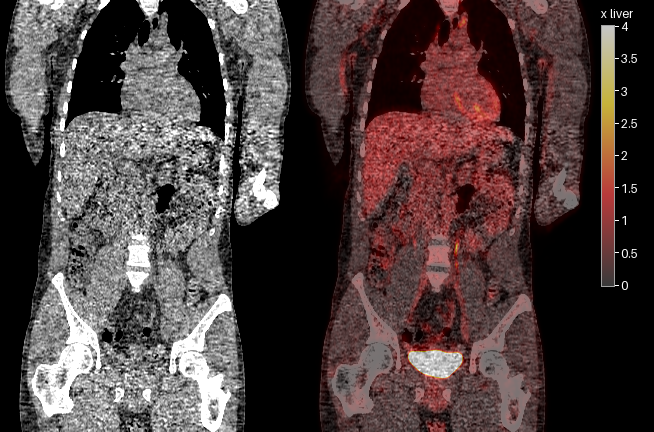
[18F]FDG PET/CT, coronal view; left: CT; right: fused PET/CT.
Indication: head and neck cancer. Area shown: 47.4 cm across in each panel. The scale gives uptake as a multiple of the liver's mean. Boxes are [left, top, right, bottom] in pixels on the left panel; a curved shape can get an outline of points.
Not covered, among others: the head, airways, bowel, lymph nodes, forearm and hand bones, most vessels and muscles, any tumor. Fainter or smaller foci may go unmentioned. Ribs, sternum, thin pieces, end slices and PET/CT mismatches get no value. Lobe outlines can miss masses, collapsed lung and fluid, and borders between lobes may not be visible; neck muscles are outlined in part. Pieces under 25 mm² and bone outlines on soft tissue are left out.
The plane lies in the middle of the trunk.
Bladder, [115, 360, 151, 369], peak above the display maximum of 4 x liver. Gallbladder at [101, 174, 108, 179]. Liver, [61, 113, 207, 219], mean uptake on this slice 1.0 times the whole liver's mean. Lower lobe of the left lung at [198, 120, 222, 140]. Lower lobe of the right lung [65, 98, 119, 126]: about 0.3 x liver. Middle lobe of the right lung [70, 66, 123, 104]: about 0.2 x liver. Upper lobe of the left lung, [159, 0, 224, 122], about 0.2 x liver. The upper lobe of the right lung is at [76, 0, 142, 68], about 0.2 x liver. Pancreas [157, 164, 172, 184] and [129, 177, 135, 185]: about 0.7 x liver. Stomach with its contents, [175, 142, 203, 170], about 0.8 x liver. Heart muscle outline 175,78 186,79 196,92 200,108 197,121 192,123 171,123 162,121 154,112 153,103 156,98 162,112 172,119 189,119 194,115 195,103 192,95 186,85 175,81: about 1.0 x liver. Left atrium [135, 69, 173, 97]: about 0.8 x liver. Right atrium, [121, 78, 149, 110], about 0.8 x liver. Left ventricle [157, 81, 194, 118]: about 1.1 x liver. The right ventricle is at [145, 111, 158, 119]. The aorta is at [149, 34, 167, 46] and [141, 185, 148, 214], about 0.8 x liver. Left iliac artery: outline 151,265 152,265 152,267 154,269 155,269 155,276 156,277 156,285 157,286 157,289 158,290 158,295 159,296 159,299 160,300 160,304 161,305 161,314 162,315 161,315 161,310 160,309 160,300 158,298 158,296 157,295 157,290 156,289 156,287 153,285 153,277 152,276 151,276. The left iliac vein is at [160, 319, 167, 342] and [145, 272, 152, 285]. Right iliac vein: outline 123,272 125,275 124,286 120,290 114,308 109,314 108,312 118,286 118,280. IVC at [133, 119, 137, 122]. The pulmonary artery is at [139, 47, 174, 65], about 0.8 x liver. The left gluteus medius is at [212, 316, 234, 364], about 0.3 x liver. Right gluteus medius [29, 287, 58, 365]: about 0.3 x liver. Left gluteus minimus [207, 316, 222, 365]: about 0.2 x liver. Right gluteus minimus outline 57,302 61,303 67,319 66,339 59,347 56,355 52,356 48,362 45,362 46,357 53,349 57,327 59,326 55,315: about 0.3 x liver. Left iliopsoas muscle, [157, 262, 214, 339], about 0.2 x liver. The right iliopsoas muscle is at [64, 243, 120, 328], about 0.2 x liver. Left iliac bone and acetabulum outline 220,294 227,296 230,309 218,312 214,316 203,332 202,349 191,350 180,359 176,359 175,369 170,372 168,363 170,362 173,343 183,340 197,326 198,322 213,307: about 0.4 x liver. Left pubis at [142, 388, 150, 400]. Right iliac bone and acetabulum outline 58,272 61,272 62,275 62,286 64,287 66,298 95,334 100,360 99,368 95,367 95,360 82,346 68,346 67,340 70,336 70,327 67,313 56,287 51,283 52,278: about 0.3 x liver. The right ischiopubic ramus is at [115, 387, 123, 400]. Left femur [178, 351, 229, 431]: about 0.2 x liver. Right femur, [31, 344, 92, 416], about 0.2 x liver. Left humerus, [252, 168, 265, 200], about 0.1 x liver. Right humerus at [37, 0, 53, 5]. The left scapula is at [225, 0, 246, 14], about 0.5 x liver. Right scapula, [50, 0, 63, 9], about 0.3 x liver. The vertebrae (parts of five levels) are at [140, 0, 158, 11] and [146, 12, 151, 14] and [132, 236, 141, 238] and [127, 246, 148, 266] and [127, 272, 145, 285], about 0.7 x liver. The right ribs are at [100, 0, 108, 8] and [81, 31, 84, 39] and [73, 60, 75, 69] and [67, 82, 70, 91] and [63, 103, 66, 113] and [60, 119, 63, 131] and [60, 144, 63, 156] and [59, 171, 59, 181] and [57, 193, 59, 201] and [59, 214, 62, 220]. Left ribs at [209, 21, 213, 28] and [218, 54, 222, 63] and [223, 79, 226, 90] and [226, 103, 228, 115] and [225, 126, 228, 138] and [220, 157, 223, 170] and [219, 186, 221, 194] and [216, 209, 218, 216].
Increased uptake in or close to the bladder lies at [108, 350, 162, 377]; peak above the display maximum of 4 x liver. The bladder's uptake reaches beyond its CT outline.
There is a focus of increased uptake in the chest, left of the midline, next to the upper lobe of the left lung (up to 2.1 x liver), at [158, 18, 164, 25].